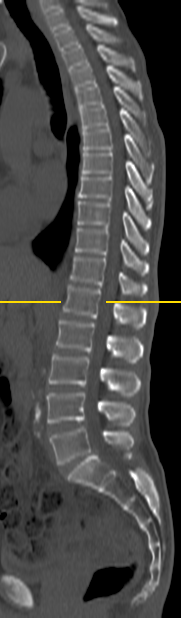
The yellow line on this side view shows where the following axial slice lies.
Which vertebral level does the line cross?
The slice is at L1.
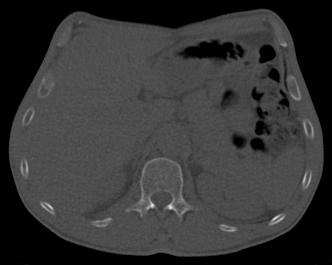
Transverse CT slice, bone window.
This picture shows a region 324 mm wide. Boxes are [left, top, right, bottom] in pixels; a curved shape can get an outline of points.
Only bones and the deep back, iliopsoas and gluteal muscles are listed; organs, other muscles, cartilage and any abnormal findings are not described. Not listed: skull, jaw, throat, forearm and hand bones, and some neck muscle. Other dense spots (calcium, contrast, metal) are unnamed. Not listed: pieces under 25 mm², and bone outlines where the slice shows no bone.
| Structure | Location |
|---|---|
| L1 vertebra | [125, 158, 196, 219] |
| left 8th rib | [288, 85, 299, 98] |
| left 9th rib | [302, 118, 313, 137] |
| left 10th rib | [304, 169, 310, 188] |
| left 11th rib | [270, 213, 284, 225] |
| left 12th rib | [219, 224, 236, 231] |
| right 8th rib | [39, 79, 51, 95] |
| right 9th rib | [22, 107, 33, 123] |
| right 10th rib | [20, 158, 27, 177] |
| right 11th rib | [40, 201, 53, 214] |
| right 12th rib | [91, 218, 110, 226] |
| left deep back muscles | [167, 213, 230, 246] |
| right deep back muscles | [86, 215, 158, 243] |